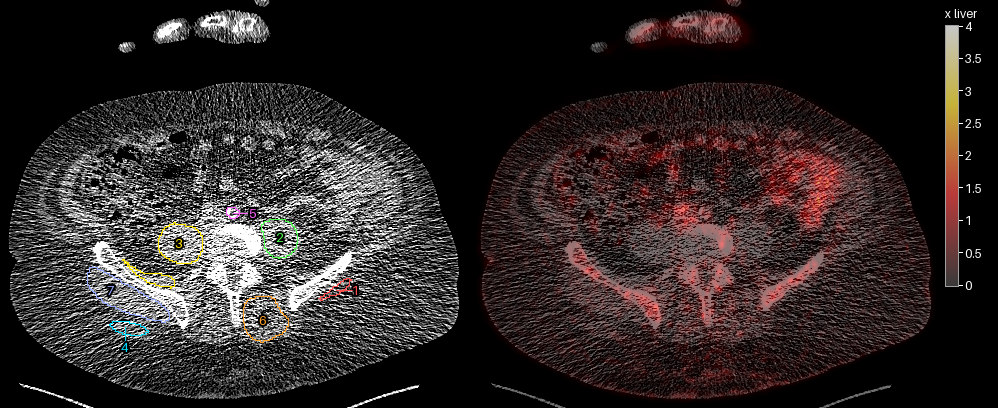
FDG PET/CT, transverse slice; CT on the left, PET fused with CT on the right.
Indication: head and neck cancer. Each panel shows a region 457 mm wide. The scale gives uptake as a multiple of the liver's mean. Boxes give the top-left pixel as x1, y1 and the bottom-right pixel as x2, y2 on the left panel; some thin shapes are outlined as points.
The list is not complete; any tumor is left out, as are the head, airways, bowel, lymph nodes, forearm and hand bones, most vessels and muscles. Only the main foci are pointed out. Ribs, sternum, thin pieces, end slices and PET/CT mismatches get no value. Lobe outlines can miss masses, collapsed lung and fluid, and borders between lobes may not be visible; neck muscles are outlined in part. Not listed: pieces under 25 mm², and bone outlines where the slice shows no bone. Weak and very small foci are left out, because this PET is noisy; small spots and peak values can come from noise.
Lower abdomen, at the iliac crests.
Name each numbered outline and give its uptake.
1: left gluteus medius
2: left psoas, mean uptake 0.2 times the liver's
3: right psoas and iliacus, mean uptake 0.1 times the liver's
4: right gluteus maximus, mean uptake 0.2 times the liver's
5: left common iliac artery
6: left deep back muscles, mean uptake 0.3 times the liver's
7: right gluteus medius, mean uptake 0.2 times the liver's
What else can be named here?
Right common iliac artery: x1=201 y1=202 x2=223 y2=215
Left common iliac vein: x1=216 y1=216 x2=225 y2=223
Right common iliac vein: x1=198 y1=216 x2=212 y2=231
Right deep back muscles: x1=193 y1=293 x2=229 y2=342; mean uptake 0.3 times the liver's
Left ilium: outline 348,250 353,251 349,265 291,310 287,305 289,292 321,274; mean uptake 0.9 times the liver's
Right ilium: outline 100,240 106,242 121,263 136,276 155,287 182,295 188,311 188,324 182,328 163,303 101,266 93,251 95,243; mean uptake 0.8 times the liver's
Vertebrae (parts of two levels): x1=225 y1=226 x2=257 y2=252 and x1=206 y1=261 x2=223 y2=282 and x1=243 y1=264 x2=260 y2=281 and x1=192 y1=269 x2=201 y2=275 and x1=241 y1=272 x2=252 y2=285 and x1=214 y1=273 x2=224 y2=283 and x1=224 y1=289 x2=239 y2=323